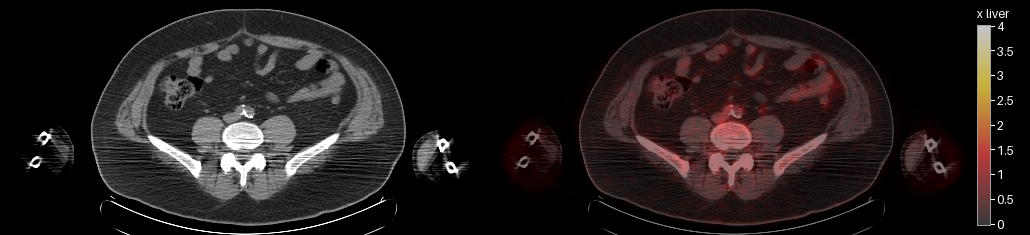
18F-FDG PET/CT, axial view; CT on the left, PET fused with CT on the right.
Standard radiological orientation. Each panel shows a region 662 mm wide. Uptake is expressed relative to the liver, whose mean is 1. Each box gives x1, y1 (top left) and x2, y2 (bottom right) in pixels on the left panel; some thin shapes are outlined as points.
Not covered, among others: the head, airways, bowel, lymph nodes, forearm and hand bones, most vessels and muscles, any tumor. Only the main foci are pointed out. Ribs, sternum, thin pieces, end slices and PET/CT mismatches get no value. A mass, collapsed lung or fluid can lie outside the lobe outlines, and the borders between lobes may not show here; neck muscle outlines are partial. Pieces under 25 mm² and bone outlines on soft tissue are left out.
Level of the iliac crests.
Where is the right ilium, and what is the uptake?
Outline 149,136 199,162 199,175 196,177 177,159 159,149 151,142; mean uptake 0.7 times the liver's.
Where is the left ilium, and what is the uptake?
Outline 335,134 337,137 331,144 304,161 291,175 288,175 286,165 290,160; mean uptake 0.8 times the liver's.
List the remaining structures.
Left deep back muscles: x1=249 y1=167 x2=285 y2=198; mean uptake 0.4 times the liver's
Right common iliac artery: x1=235 y1=106 x2=244 y2=115
Right deep back muscles: x1=201 y1=163 x2=238 y2=197; mean uptake 0.4 times the liver's
Left psoas: x1=264 y1=116 x2=293 y2=147; mean uptake 0.3 times the liver's
Left common iliac artery: x1=245 y1=108 x2=253 y2=117
Right psoas: x1=193 y1=118 x2=221 y2=149; mean uptake 0.4 times the liver's
Right gluteus medius: x1=152 y1=151 x2=184 y2=171
Left gluteus medius: x1=300 y1=154 x2=330 y2=172
Vertebrae (parts of two levels): x1=223 y1=122 x2=262 y2=149 and x1=221 y1=154 x2=232 y2=169 and x1=255 y1=154 x2=265 y2=168 and outline 230,158 233,158 241,166 255,158 258,160 260,168 252,166 245,173 244,183 241,184 241,174 233,165 229,170 226,170 226,162; mean uptake 0.9 times the liver's